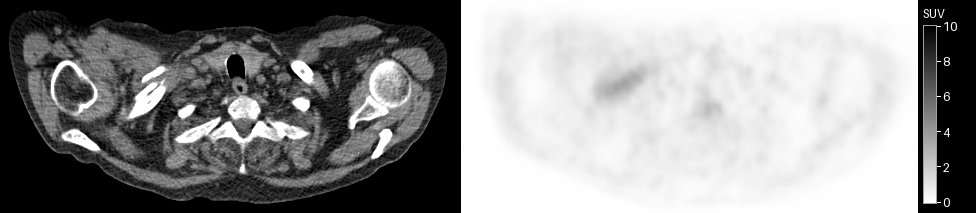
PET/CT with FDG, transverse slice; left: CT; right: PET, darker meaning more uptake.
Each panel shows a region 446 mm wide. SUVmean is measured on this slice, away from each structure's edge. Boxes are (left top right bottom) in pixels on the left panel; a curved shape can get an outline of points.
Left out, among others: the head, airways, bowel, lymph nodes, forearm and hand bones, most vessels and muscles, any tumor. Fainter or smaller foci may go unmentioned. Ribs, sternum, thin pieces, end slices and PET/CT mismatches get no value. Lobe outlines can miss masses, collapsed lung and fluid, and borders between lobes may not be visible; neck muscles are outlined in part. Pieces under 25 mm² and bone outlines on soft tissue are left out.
Level of the thoracic inlet.
Left thyroid lobe (237 45 262 76): SUVmean 1.2. The right thyroid lobe is at (206 44 236 70), SUVmean 0.9. Left deep back muscles (249 139 280 169): SUVmean 0.8. Right deep back muscles (204 139 239 166): SUVmean 0.7. Left clavicle: (291 60 314 85). Right clavicle, (125 88 161 119) and (151 66 166 76), SUVmean 1.7. The left humerus is at (369 61 411 109), SUVmean 0.3. Right humerus (51 60 97 115): SUVmean 0.3. Left scapula (349 94 389 127) and (372 129 392 157): SUVmean 0.6. Right scapula (63 129 98 150): SUVmean 0.5. Vertebrae (parts of two levels), (227 96 259 118) and outline 260,121 279,132 282,138 272,140 258,134 243,146 231,135 214,141 209,138 210,133 219,129 224,122 229,122 237,135 245,139 and (240 164 245 172), SUVmean 1.8. Right ribs: (180 105 194 117) and outline 217,118 222,119 196,140 177,140 178,136. Left ribs at (292 99 308 111) and (265 119 306 138).
A focus of increased uptake lies in the lower neck, right of the midline, next to the right clavicle, at (138 71 180 92); peak SUV 3.6 in this picture.